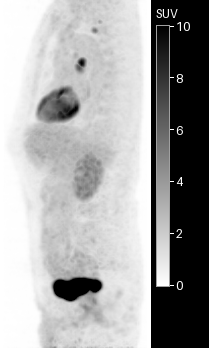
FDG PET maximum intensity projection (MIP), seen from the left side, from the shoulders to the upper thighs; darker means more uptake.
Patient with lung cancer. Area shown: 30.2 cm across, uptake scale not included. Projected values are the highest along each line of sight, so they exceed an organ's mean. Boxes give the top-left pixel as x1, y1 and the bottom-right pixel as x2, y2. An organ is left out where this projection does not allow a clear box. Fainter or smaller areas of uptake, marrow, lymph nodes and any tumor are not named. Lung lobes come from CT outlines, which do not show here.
| Structure | Location | Uptake |
|---|---|---|
| heart | x1=35 y1=80 x2=90 y2=128 | peak above SUV 10, the top of the scale |
| liver | x1=23 y1=121 x2=116 y2=197 | projected value about SUV 2.6 |
| urinary bladder | x1=50 y1=272 x2=103 y2=303 | peak above SUV 10, the top of the scale |
| kidney region | x1=67 y1=150 x2=107 y2=210 | peak SUV 5.5 in this picture |
Focal uptake at the level of the chest, at x1=74 y1=56 x2=87 y2=74: peak above SUV 10, the top of the scale. Focal uptake at the level of the chest, at x1=91 y1=26 x2=98 y2=33: peak SUV 5.6 in this picture.